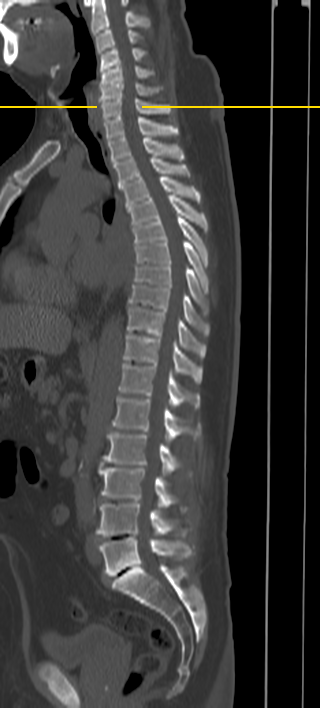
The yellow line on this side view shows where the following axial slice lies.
The line runs through the body of C7.
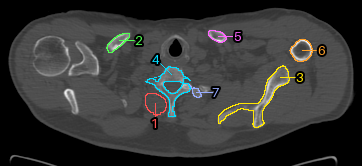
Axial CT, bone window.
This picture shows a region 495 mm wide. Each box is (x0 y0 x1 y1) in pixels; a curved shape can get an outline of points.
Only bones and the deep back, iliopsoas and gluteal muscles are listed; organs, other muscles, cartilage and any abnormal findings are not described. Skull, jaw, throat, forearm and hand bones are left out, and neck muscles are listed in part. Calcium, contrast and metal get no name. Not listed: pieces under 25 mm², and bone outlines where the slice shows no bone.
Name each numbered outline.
1: right deep back muscles (part)
2: right clavicle
3: left scapula
4: C7 vertebra
5: left clavicle
6: left humerus
7: T1 vertebra
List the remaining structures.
Right humerus: (33 36 70 76)
Right scapula: (67 41 98 76) and (63 88 78 113) and (122 99 126 102) and (124 104 127 108)
Left deep back muscles (part): (178 96 199 118)
Left rib: (199 86 209 92)